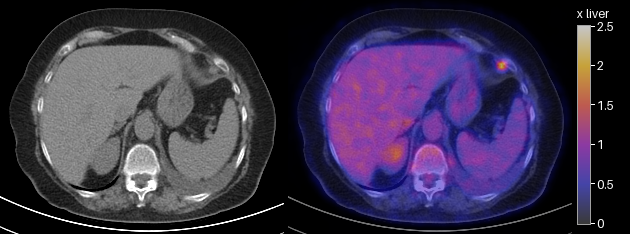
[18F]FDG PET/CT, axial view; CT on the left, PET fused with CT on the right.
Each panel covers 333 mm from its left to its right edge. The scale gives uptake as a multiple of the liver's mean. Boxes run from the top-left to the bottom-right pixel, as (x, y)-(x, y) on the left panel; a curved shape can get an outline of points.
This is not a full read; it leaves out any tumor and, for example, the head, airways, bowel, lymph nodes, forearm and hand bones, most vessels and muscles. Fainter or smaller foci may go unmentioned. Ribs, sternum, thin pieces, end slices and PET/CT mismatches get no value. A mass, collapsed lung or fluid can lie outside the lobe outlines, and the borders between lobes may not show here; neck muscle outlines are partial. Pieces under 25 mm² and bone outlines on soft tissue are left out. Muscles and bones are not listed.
Abdominal level.
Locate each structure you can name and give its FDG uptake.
Structures:
- Right adrenal gland: (112, 123)-(124, 134)
- Right kidney: (90, 137)-(120, 174); mean uptake 1.2 times the liver's
- Liver: (43, 45)-(181, 183); here 1.0 times the whole liver's mean
- Spleen: (168, 98)-(238, 179); mean uptake 0.8 times the liver's
- Stomach: (158, 73)-(193, 125); mean uptake 0.8 times the liver's
- Aorta: (135, 117)-(154, 139); mean uptake 0.9 times the liver's
- Inferior vena cava: (114, 107)-(130, 122)